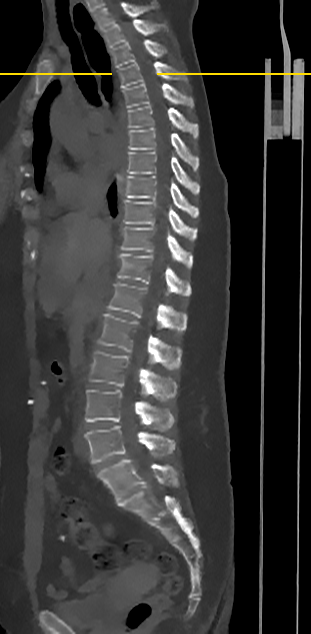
Sagittal CT along the spine; the yellow line, broken over the vertebra, marks the level of the next picture.
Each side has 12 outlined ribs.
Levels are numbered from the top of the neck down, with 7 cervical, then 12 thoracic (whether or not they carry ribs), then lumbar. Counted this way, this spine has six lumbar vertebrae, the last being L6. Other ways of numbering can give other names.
The line runs through the body of T4.
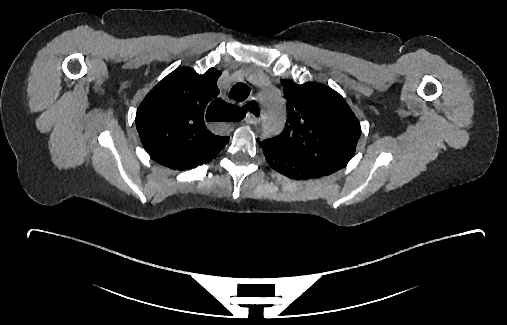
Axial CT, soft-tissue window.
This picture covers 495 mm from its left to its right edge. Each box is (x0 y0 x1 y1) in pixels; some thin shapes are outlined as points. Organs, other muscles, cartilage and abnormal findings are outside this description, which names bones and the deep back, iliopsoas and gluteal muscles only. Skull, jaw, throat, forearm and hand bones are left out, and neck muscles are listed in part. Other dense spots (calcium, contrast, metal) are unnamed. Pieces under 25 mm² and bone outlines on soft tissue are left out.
Structures:
- T4 vertebra: (227 128 257 156) and outline 219,163 232,166 236,171 257,166 254,172 241,180 238,185 238,196 235,199 232,198 235,185 232,174
- Part of T5: (207 171 217 179) and (221 160 232 165)
- Left 1st rib: (289 64 310 83)
- Left 2nd rib: (329 80 345 96)
- Left 3rd rib: (360 121 368 136)
- Left 4th rib: (345 154 360 173)
- Right 1st rib: (195 51 218 73)
- Right 2nd rib: (158 61 179 80)
- Right 3rd rib: (127 108 136 125)
- Right 4th rib: (137 148 151 167)
- Right 5th rib: (175 166 209 179)
- Sternum: (228 43 279 66)
- Left clavicle: (273 60 286 73)
- Left humerus: (418 76 443 99)
- Right humerus: (61 53 86 78)
- Left scapula: outline 381,154 389,154 389,164 379,167 360,192 336,207 336,202 357,191 367,181
- Right scapula: outline 104,133 108,133 111,137 120,167 128,181 142,194 143,201 124,181 112,154 108,150 101,149 98,139
- Left deep back muscles: (243 174 274 196)
- Right deep back muscles: (204 171 231 193)